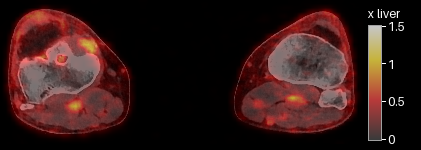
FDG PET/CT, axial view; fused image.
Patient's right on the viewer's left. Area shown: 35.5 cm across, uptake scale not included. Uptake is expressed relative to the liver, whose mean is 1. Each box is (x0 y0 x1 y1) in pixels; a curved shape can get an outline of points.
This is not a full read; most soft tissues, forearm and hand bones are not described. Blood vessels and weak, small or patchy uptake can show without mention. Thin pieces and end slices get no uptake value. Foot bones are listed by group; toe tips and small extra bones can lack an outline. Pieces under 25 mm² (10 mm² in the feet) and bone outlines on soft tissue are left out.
At or near the knees.
Left fibula, (319 87 346 108), mean uptake 0.1 times the liver's. Right fibula: (21 104 34 108). Left tibia, (268 33 346 91), mean uptake 0.1 times the liver's. Right tibia, (18 38 98 103), mean uptake 0.1 times the liver's.